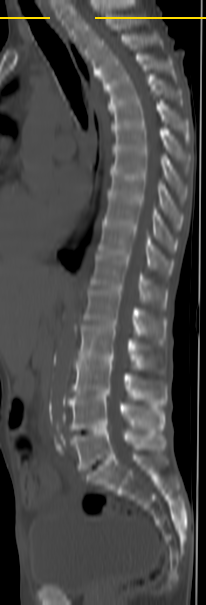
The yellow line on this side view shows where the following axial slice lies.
Level: T1.
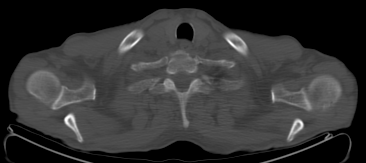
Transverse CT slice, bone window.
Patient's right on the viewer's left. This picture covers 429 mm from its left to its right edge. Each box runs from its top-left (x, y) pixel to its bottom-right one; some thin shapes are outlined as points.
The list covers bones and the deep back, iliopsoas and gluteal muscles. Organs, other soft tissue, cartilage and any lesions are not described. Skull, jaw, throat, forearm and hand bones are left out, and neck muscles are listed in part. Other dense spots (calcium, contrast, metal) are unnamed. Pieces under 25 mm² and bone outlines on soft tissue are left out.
[{"structure": "part of C7", "location": "(171, 50) to (187, 55)"}, {"structure": "T1 vertebra", "location": "(166, 57) to (196, 73) and (172, 88) to (179, 96)"}, {"structure": "part of T2", "location": "outline (195, 79) (210, 87) (211, 91) (209, 93) (193, 92) (187, 98) (184, 115) (188, 124) (184, 127) (179, 97) (180, 93) (188, 90) and (150, 79) to (174, 93)"}, {"structure": "left 1st rib", "location": "(196, 55) to (234, 68)"}, {"structure": "left 2nd rib", "location": "(201, 75) to (241, 89)"}, {"structure": "right 1st rib", "location": "(131, 58) to (166, 70)"}, {"structure": "right 2nd rib", "location": "(129, 76) to (163, 92)"}, {"structure": "left clavicle", "location": "(225, 33) to (248, 56)"}, {"structure": "right clavicle", "location": "(118, 30) to (142, 56)"}, {"structure": "left humerus", "location": "(305, 74) to (341, 112)"}, {"structure": "right humerus", "location": "(26, 69) to (62, 106)"}, {"structure": "left scapula", "location": "(271, 84) to (313, 110) and (287, 118) to (304, 140)"}, {"structure": "right scapula", "location": "(49, 79) to (95, 109) and (64, 110) to (82, 141)"}, {"structure": "left deep back muscles", "location": "(188, 94) to (212, 123)"}, {"structure": "right deep back muscles", "location": "(152, 94) to (177, 122)"}]